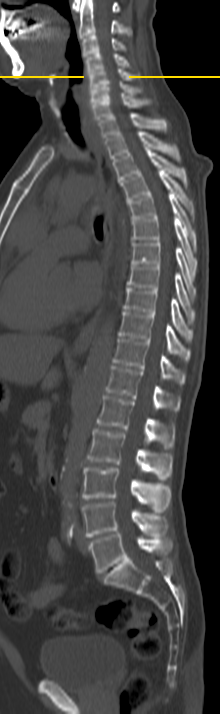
Sagittal CT along the spine; the yellow line, broken over the vertebra, marks the level of the next picture.
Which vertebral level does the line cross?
The line crosses the C5 vertebral body.
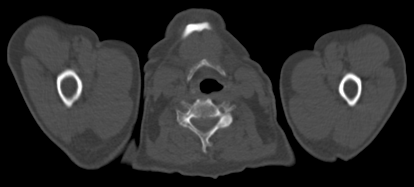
Transverse CT slice, bone window.
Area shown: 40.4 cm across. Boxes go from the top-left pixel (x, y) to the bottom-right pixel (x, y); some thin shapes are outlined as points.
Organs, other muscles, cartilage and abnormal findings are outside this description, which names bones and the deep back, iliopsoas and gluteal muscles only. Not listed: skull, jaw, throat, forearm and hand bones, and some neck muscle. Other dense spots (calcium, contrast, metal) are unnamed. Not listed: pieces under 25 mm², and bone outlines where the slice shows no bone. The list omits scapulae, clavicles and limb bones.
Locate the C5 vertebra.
Outline (208, 98) (216, 106) (223, 101) (229, 107) (235, 106) (225, 112) (222, 106) (219, 107) (222, 117) (231, 118) (231, 122) (210, 135) (207, 140) (211, 145) (205, 147) (205, 152) (199, 135) (177, 122) (176, 110) (188, 111) (182, 101) (193, 104) (197, 99) (204, 101).
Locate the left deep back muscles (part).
At (214, 131) to (238, 155).
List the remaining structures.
Part of C6: (223, 113) to (231, 118)
Right deep back muscles (part): (173, 139) to (193, 155)